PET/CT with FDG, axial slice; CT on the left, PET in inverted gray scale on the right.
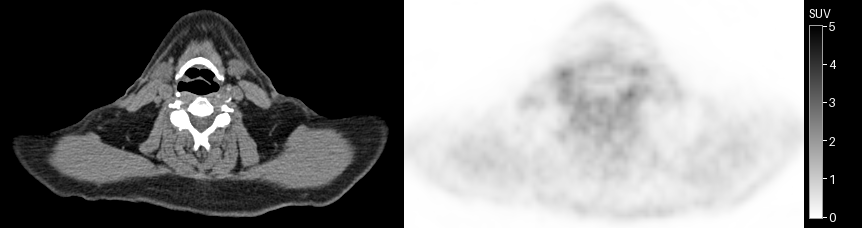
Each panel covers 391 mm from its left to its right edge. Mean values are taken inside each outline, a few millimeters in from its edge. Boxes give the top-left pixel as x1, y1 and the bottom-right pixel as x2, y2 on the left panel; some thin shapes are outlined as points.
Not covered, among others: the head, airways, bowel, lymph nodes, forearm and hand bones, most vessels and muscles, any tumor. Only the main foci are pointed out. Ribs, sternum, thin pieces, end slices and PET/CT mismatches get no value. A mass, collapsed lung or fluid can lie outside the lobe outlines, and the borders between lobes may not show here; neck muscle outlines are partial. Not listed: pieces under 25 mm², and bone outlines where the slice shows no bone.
Level of the middle cervical spine.
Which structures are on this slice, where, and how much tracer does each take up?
| Structure | Location | Uptake |
|---|---|---|
| cervical vertebrae (parts of two levels) | x1=189 y1=98 x2=212 y2=115 and x1=169 y1=101 x2=183 y2=108 and x1=222 y1=105 x2=232 y2=111 and outline 179,110 186,113 192,128 199,133 211,127 221,113 228,113 229,121 221,126 216,124 206,136 208,148 199,144 195,149 193,133 188,128 179,129 172,121 172,113 | SUVmean 1.6 |